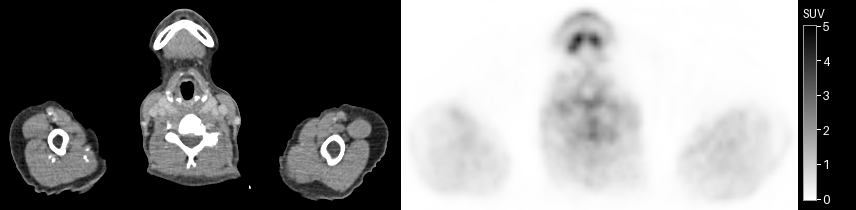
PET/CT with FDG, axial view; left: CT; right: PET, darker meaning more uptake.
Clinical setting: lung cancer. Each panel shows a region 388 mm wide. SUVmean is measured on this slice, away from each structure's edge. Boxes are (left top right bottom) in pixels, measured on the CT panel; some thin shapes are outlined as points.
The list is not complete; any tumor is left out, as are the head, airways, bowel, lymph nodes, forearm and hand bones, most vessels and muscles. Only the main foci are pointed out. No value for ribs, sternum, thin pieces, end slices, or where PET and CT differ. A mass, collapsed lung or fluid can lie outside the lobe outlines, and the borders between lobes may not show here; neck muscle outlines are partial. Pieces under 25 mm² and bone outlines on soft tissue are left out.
Level of the middle cervical spine.
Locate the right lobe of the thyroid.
At (163 101 168 109).
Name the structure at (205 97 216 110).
Left lobe of the thyroid.
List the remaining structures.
Cervical vertebrae (parts of two levels): (180 115 199 132) and outline 202,125 208,135 211,133 218,135 214,144 205,144 196,151 191,158 194,164 189,164 188,167 188,153 176,141 166,140 166,135 173,133 183,145 193,148 205,138 202,134 195,134
Left humerus: (321 134 344 165); mean SUV 0.9
Right paraspinal muscles (part): (166 153 179 166)
Right humerus: (48 129 68 155); mean SUV 0.9
Left paraspinal muscles (part): (199 151 211 167)
There is a focus of increased uptake at the level of the middle of the neck, over 4 cm in front of the spine (SUV up to 4.6 here), at (169 34 182 49). A focus of increased uptake lies at the level of the middle of the neck, over 4 cm in front of the spine, near the midline, at (188 36 197 44); SUV up to 4.0 here.